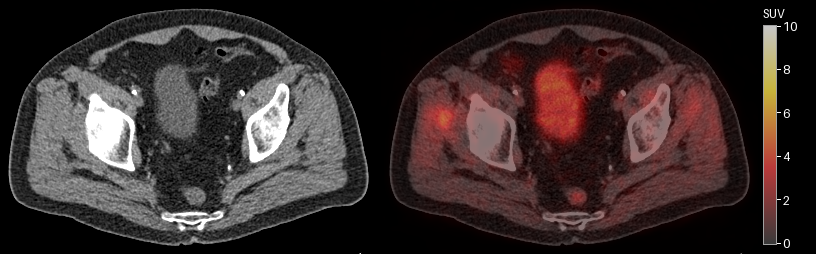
FDG PET/CT, transverse slice; left: CT; right: fused PET/CT.
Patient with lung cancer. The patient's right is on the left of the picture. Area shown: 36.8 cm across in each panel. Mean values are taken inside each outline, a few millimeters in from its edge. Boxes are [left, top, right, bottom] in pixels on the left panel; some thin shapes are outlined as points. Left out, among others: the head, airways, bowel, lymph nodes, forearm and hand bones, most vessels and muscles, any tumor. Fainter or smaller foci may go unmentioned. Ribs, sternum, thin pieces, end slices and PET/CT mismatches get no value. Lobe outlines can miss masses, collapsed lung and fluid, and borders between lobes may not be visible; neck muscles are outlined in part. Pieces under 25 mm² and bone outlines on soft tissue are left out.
The slice passes through the pelvis.
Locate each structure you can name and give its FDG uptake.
Outlined structures:
- Urinary bladder: [154, 65, 197, 137]; peak SUV 4.6 in this picture
- Right external iliac artery: [130, 85, 140, 93]
- Left external iliac vein: [231, 97, 241, 110]
- Right external iliac vein: [133, 94, 143, 105]
- Left gluteus maximus: outline 338,157 343,168 343,181 335,187 288,199 243,222 227,221 228,212 239,200 271,180 323,165; SUVmean 1.0
- Right gluteus maximus: outline 34,156 51,171 126,192 152,209 160,217 161,224 150,227 93,205 44,195 31,182; SUVmean 0.8
- Left gluteus medius: [281, 88, 340, 165]; SUVmean 1.5
- Right gluteus medius: [31, 100, 69, 168]; SUVmean 1.6
- Left gluteus minimus: outline 301,86 312,88 307,102 306,124 294,147 278,156 295,116 295,94; SUVmean 1.6
- Right gluteus minimus: outline 65,112 81,141 98,162 88,161 77,155 65,141; SUVmean 1.4
- Left iliopsoas: [241, 65, 295, 114]; SUVmean 1.1
- Right iliopsoas: [77, 74, 132, 111]; SUVmean 1.1
- Left ilium and acetabulum: [247, 83, 289, 162]; SUVmean 1.1
- Right ilium and acetabulum: [87, 94, 133, 170]; SUVmean 0.8
- Sacrum: [162, 211, 223, 228]; SUVmean 0.6
- Right femur: [95, 129, 100, 136]
On PET there is increased uptake at [160, 78, 186, 92], [161, 119, 172, 123] and [175, 96, 188, 103], in or next to the urinary bladder (highest among them: peak SUV 4.6 in this picture).
There is also increased uptake at [58, 112, 69, 125] (peak SUV 4.7 in this picture).